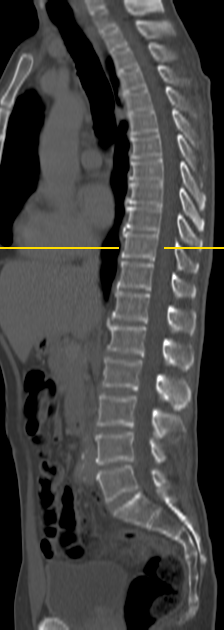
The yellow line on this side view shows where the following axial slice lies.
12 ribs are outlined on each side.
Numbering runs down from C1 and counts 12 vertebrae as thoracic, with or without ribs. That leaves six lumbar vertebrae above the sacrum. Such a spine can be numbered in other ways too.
The slice is at T11.
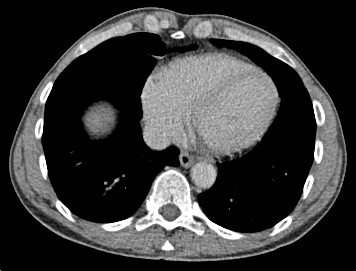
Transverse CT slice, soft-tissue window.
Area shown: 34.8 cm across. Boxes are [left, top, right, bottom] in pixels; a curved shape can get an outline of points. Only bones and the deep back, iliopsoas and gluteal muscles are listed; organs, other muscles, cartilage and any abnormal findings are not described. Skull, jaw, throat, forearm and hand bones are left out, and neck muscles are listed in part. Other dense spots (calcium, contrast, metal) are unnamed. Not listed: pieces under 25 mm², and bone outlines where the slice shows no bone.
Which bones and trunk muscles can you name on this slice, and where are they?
Part of T10: [163, 240, 173, 248]. The T11 vertebra is at [135, 171, 204, 233]. Left 6th rib: [281, 54, 293, 65]. Left 7th rib: [314, 102, 324, 124]. The left 8th rib is at [314, 142, 321, 162]. Left 9th rib: [303, 176, 311, 198]. Left 10th rib at [271, 217, 290, 235]. The left 11th rib is at outline 194,203 211,222 241,236 226,238 215,232 202,219 194,215. Right 7th rib: [40, 83, 51, 102]. Right 8th rib at [35, 120, 42, 138]. Right 9th rib at [40, 156, 47, 179]. Right 10th rib at [57, 202, 73, 221]. Right 11th rib: [105, 218, 133, 230]. The sternum is at [175, 32, 182, 37]. The left deep back muscles are at [174, 231, 230, 253]. Right deep back muscles: [115, 228, 164, 248].